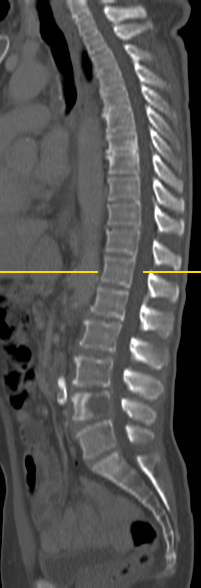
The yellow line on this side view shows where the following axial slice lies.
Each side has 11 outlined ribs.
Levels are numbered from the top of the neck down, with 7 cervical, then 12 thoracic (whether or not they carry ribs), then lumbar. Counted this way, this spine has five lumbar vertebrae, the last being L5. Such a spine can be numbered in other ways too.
The slice is at T12.
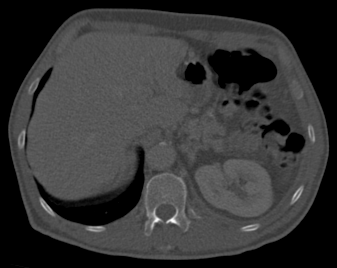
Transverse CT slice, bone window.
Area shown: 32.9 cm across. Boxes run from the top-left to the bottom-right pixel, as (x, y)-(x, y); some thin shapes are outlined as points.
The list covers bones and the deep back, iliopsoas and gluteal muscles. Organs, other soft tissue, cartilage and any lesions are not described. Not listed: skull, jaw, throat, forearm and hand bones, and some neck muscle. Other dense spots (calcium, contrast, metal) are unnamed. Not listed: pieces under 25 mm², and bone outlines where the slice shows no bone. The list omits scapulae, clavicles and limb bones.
T12 vertebra: (145, 173)-(190, 235). The left 9th rib is at (308, 125)-(313, 141). Left 10th rib at (291, 185)-(303, 204). Left 11th rib: (242, 223)-(259, 230). Right 8th rib: (30, 79)-(38, 91). The right 9th rib is at (19, 129)-(24, 147). The right 10th rib is at (39, 197)-(53, 215). The right 11th rib is at (85, 226)-(104, 230). The left deep back muscles are at (171, 222)-(238, 248). Right deep back muscles at (107, 223)-(161, 248). Left psoas at (193, 191)-(196, 201).